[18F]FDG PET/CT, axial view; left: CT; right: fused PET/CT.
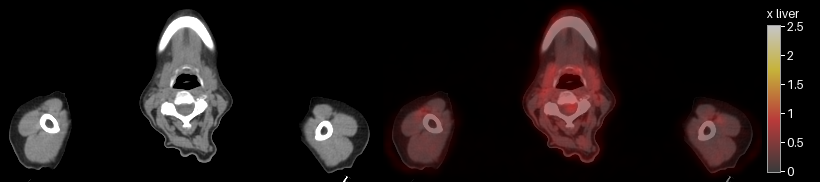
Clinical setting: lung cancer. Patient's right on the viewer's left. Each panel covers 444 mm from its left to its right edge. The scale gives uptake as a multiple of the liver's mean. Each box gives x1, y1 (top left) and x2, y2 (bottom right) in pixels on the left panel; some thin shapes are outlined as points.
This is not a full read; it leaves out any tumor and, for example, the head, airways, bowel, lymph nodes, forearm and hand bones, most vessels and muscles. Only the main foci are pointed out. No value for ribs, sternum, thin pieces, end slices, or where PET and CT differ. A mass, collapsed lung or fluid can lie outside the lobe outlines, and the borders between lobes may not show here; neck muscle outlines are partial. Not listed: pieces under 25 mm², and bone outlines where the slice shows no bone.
Level of the middle cervical spine.
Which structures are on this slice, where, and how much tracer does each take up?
Left humerus x1=316 y1=120 x2=332 y2=139: mean uptake 0.2 times the liver's. Right humerus, x1=40 y1=113 x2=58 y2=132, mean uptake 0.2 times the liver's. Cervical vertebrae (parts of two levels): x1=175 y1=91 x2=192 y2=103 and outline 203,95 206,105 201,112 189,120 189,126 184,126 183,121 175,115 163,113 164,109 172,106 178,114 185,117 194,110 196,103 201,101 and x1=162 y1=103 x2=171 y2=111.